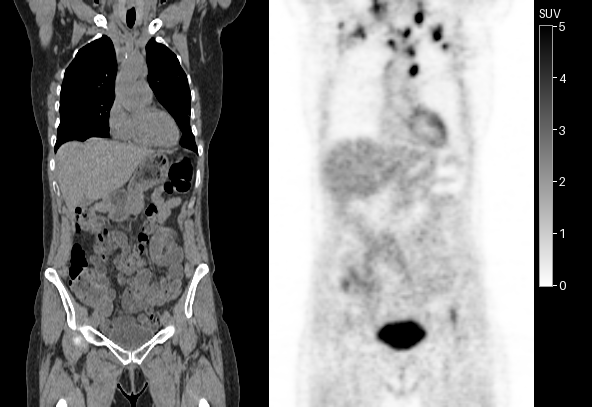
PET/CT with FDG, coronal reformat; left: CT; right: PET, darker meaning more uptake.
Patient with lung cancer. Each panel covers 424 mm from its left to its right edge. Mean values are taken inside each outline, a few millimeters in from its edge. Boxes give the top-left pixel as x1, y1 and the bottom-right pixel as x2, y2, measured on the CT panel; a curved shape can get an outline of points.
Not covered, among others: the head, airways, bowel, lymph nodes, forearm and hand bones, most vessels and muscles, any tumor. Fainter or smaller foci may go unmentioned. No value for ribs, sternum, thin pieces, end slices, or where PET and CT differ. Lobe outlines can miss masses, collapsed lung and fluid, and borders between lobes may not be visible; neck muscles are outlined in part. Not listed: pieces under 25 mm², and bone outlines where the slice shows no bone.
The plane lies in the front part of the trunk.
Anatomy and uptake:
Urinary bladder: x1=107 y1=321 x2=153 y2=348; peak above SUV 5, the top of the scale
Gallbladder: x1=78 y1=197 x2=92 y2=205
Liver: x1=55 y1=139 x2=153 y2=213; SUVmean 1.8
Left lower lobe: x1=180 y1=129 x2=196 y2=151
Right lower lobe: x1=55 y1=129 x2=89 y2=151
Right middle lobe: x1=58 y1=94 x2=113 y2=136; SUVmean 0.2, well below the liver
Left upper lobe: x1=145 y1=39 x2=190 y2=132; SUVmean 0.3, well below the liver
Right upper lobe: x1=60 y1=36 x2=116 y2=97; SUVmean 0.3, well below the liver
Pancreas: x1=123 y1=193 x2=141 y2=211; SUVmean 1.4, below the liver
Stomach: outline 156,152 162,152 168,161 168,173 164,181 144,188 141,192 128,192 125,194 121,201 122,207 129,213 122,220 114,220 109,215 109,210 103,202 105,197 117,191 126,191 129,180 140,163; SUVmean 1.3, below the liver
Left thyroid lobe: x1=134 y1=0 x2=142 y2=25; SUVmean 1.0, below the liver
Right thyroid lobe: x1=118 y1=0 x2=125 y2=23
Myocardium: outline 145,107 157,107 171,114 179,131 178,140 172,147 156,145 140,130 137,116 142,113; SUVmean 2.1, above the liver
Right atrium: x1=107 y1=99 x2=129 y2=140; SUVmean 1.1, below the liver
Left ventricle: x1=147 y1=113 x2=174 y2=143; SUVmean 1.9, similar to the liver
Right ventricle: x1=125 y1=116 x2=153 y2=145; SUVmean 1.2, below the liver
Aorta: x1=115 y1=54 x2=143 y2=112; SUVmean 1.1, below the liver
Left iliac artery: x1=164 y1=309 x2=169 y2=316
Right external iliac artery: x1=93 y1=311 x2=96 y2=316
Left external iliac or femoral vein: x1=161 y1=315 x2=168 y2=325
Right external iliac or femoral vein: x1=93 y1=315 x2=98 y2=325
Main pulmonary artery: x1=135 y1=81 x2=152 y2=106; SUVmean 1.1, below the liver
Left gluteus medius: x1=198 y1=283 x2=212 y2=322; SUVmean 0.9
Right gluteus medius: x1=41 y1=293 x2=52 y2=333; SUVmean 0.8
Left gluteus minimus: x1=194 y1=283 x2=204 y2=323; SUVmean 0.7
Right gluteus minimus: x1=49 y1=283 x2=63 y2=325; SUVmean 0.9
Left iliopsoas: x1=170 y1=283 x2=193 y2=353; SUVmean 1.1
Right iliopsoas: x1=70 y1=296 x2=91 y2=325 and x1=64 y1=347 x2=80 y2=363; SUVmean 1.0
Left pubic bone: outline 167,326 172,328 171,335 162,342 156,342 139,363 134,363 132,359 133,351; SUVmean 1.2
Left ilium: outline 201,263 206,264 207,271 197,279 190,306 191,314 187,318 184,312 186,296 195,270 198,264; SUVmean 1.1
Right acetabulum and pubic bone: outline 82,326 91,326 102,336 128,351 130,361 123,363 105,344 95,344 87,340 80,329; SUVmean 1.0
Right ilium: outline 46,268 53,268 59,282 63,285 73,308 75,327 71,327 67,322 67,313 62,303 62,296 56,285 46,277; SUVmean 0.8
Left clavicle: x1=148 y1=19 x2=160 y2=33
Right clavicle: x1=94 y1=15 x2=105 y2=27; SUVmean 1.0
Left femur: x1=198 y1=398 x2=208 y2=406
Right femur: x1=56 y1=398 x2=66 y2=406 and x1=73 y1=336 x2=80 y2=344
Right ribs: x1=89 y1=34 x2=101 y2=42 and x1=73 y1=51 x2=77 y2=57 and x1=60 y1=69 x2=63 y2=78 and x1=57 y1=86 x2=59 y2=95 and x1=55 y1=101 x2=59 y2=112 and x1=55 y1=118 x2=59 y2=128 and x1=51 y1=137 x2=55 y2=147 and x1=50 y1=159 x2=53 y2=170 and x1=53 y1=182 x2=59 y2=194
Left ribs: x1=156 y1=38 x2=167 y2=46 and x1=177 y1=56 x2=182 y2=65 and x1=186 y1=75 x2=190 y2=83 and x1=191 y1=90 x2=193 y2=100 and x1=191 y1=109 x2=193 y2=119 and x1=191 y1=126 x2=196 y2=136 and x1=198 y1=146 x2=202 y2=155 and x1=195 y1=171 x2=199 y2=187
A focus of increased uptake lies in the lower neck or upper chest, left of the midline, next to the left clavicle and the left thyroid lobe, at x1=145 y1=2 x2=153 y2=23; peak above SUV 5, the top of the scale. A focus of increased uptake lies in the chest, left of the midline, next to the left upper lobe and the aorta, at x1=140 y1=64 x2=149 y2=76; peak above SUV 5, the top of the scale. Focal uptake in the chest, left of the midline, next to a left rib, at x1=162 y1=24 x2=172 y2=40: peak above SUV 5, the top of the scale. There is a focus of increased uptake in the chest, near the midline (peak above SUV 5, the top of the scale), at x1=129 y1=28 x2=141 y2=42. A focus of increased uptake lies in the chest, near the midline, at x1=118 y1=39 x2=126 y2=50; peak SUV 4.8 in this picture. Focal uptake in the lower neck, right of the midline, next to the right thyroid lobe, at x1=101 y1=0 x2=116 y2=18: peak SUV 4.7 in this picture.